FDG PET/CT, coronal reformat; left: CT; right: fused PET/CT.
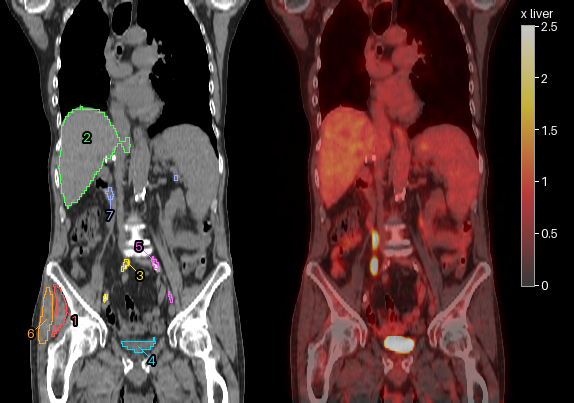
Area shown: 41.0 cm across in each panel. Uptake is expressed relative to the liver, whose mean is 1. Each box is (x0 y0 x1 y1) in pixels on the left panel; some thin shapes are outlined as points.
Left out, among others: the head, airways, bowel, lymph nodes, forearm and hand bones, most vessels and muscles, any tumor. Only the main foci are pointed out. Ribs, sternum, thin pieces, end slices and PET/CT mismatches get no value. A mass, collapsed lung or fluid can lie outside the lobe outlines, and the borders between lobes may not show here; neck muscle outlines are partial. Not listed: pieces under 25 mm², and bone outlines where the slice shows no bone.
The plane lies in the middle of the trunk.
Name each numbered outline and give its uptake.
1: right gluteus minimus, mean uptake 0.3 times the liver's
2: liver, here 1.1 times the whole liver's mean
3: right iliac artery
4: urinary bladder, peak above 2.5 times the liver's mean, the top of the scale
5: left iliac artery
6: right gluteus medius, mean uptake 0.3 times the liver's
7: pancreas
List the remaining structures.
Left adrenal gland: (154 162 162 174)
Left lower lobe: (148 91 216 149); mean uptake 0.2 times the liver's
Right lower lobe: (59 66 109 118); mean uptake 0.2 times the liver's
Right middle lobe: (100 72 109 83)
Left upper lobe: (138 0 207 102); mean uptake 0.2 times the liver's
Right upper lobe: (59 0 109 80); mean uptake 0.2 times the liver's
Spleen: (163 125 217 218); mean uptake 0.8 times the liver's
Stomach: (154 137 172 158); mean uptake 0.9 times the liver's
Myocardium: (142 100 161 124)
Left atrium: (114 78 153 115); mean uptake 0.7 times the liver's
Right atrium: (110 100 123 115); mean uptake 0.7 times the liver's
Aorta: (133 137 150 199) and (124 28 146 43); mean uptake 0.8 times the liver's
Left iliac vein: (138 256 150 265)
Left external iliac vein: (168 303 174 315)
Right iliac vein: (102 300 107 311)
Inferior vena cava: (113 144 123 221) and (112 116 129 140) and (120 228 127 236); mean uptake 0.8 times the liver's
Portal and splenic vein: (170 166 175 171)
Pulmonary artery: (110 50 150 77); mean uptake 0.7 times the liver's
Left gluteus medius: (217 281 232 333); mean uptake 0.2 times the liver's
Left gluteus minimus: (209 287 221 336); mean uptake 0.3 times the liver's
Left iliopsoas: outline 160,247 166,250 167,255 173,262 180,275 183,287 198,287 199,284 203,284 206,281 198,296 195,296 183,311 176,311 and (197 366 205 377); mean uptake 0.3 times the liver's
Right iliopsoas: (69 266 101 311) and (73 369 76 374); mean uptake 0.3 times the liver's
Left ilium and acetabulum: outline 219,262 226,262 229,274 214,287 205,309 205,324 194,324 185,333 176,333 175,346 170,346 167,328 170,327 173,319 179,316 180,312 184,312 202,293 204,287 213,277; mean uptake 0.4 times the liver's
Left pubic bone: (142 356 152 371)
Right ilium and acetabulum: outline 49,262 57,262 61,274 73,287 77,296 93,312 96,312 98,318 104,322 107,328 107,340 104,346 100,346 98,333 92,333 88,327 73,327 71,309 66,297 59,284 47,274; mean uptake 0.5 times the liver's
Right pubic bone: (123 359 132 374)
Left femur: (179 325 227 402); mean uptake 0.2 times the liver's
Right femur: (47 325 96 402); mean uptake 0.3 times the liver's
Left humerus: (211 0 235 8); mean uptake 0.1 times the liver's
Right humerus: (21 0 49 11); mean uptake 0.1 times the liver's
Vertebrae (parts of two levels): (126 225 147 246) and (126 250 149 255)
Right ribs: (64 9 71 21) and (56 37 60 43) and (57 59 60 68) and (53 78 56 86) and (53 97 56 105) and (57 112 60 127) and (56 141 60 149) and (55 172 58 186)
Left ribs: (185 0 193 11) and (200 25 204 33) and (206 47 210 52) and (208 62 212 71) and (208 81 213 93) and (210 100 214 115) and (213 125 218 136) and (219 156 222 174)
There is increased uptake outside the named organs at (110 259 117 274) and (113 231 117 246) (highest among them: peak above 2.5 times the liver's mean, the top of the scale).